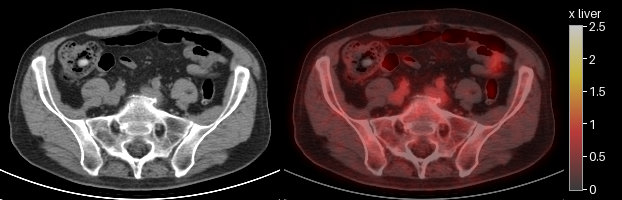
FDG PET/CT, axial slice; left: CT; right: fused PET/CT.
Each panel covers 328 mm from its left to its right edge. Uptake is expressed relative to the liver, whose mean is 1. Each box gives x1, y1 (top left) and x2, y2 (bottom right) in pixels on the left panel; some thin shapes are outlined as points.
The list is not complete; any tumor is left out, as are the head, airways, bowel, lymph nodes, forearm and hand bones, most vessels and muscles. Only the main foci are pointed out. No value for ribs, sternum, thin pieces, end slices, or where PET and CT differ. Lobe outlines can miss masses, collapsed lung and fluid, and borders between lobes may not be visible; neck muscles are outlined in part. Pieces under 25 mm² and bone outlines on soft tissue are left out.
The slice passes through the pelvis.
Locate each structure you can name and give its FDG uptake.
The left iliac artery is at x1=152 y1=78 x2=160 y2=88. Right iliac artery at x1=116 y1=80 x2=123 y2=88. The left iliac vein is at x1=142 y1=86 x2=162 y2=101. Right iliac vein: x1=105 y1=88 x2=120 y2=104. The left deep back muscles are at x1=144 y1=161 x2=168 y2=177, mean uptake 0.4 times the liver's. Right deep back muscles, x1=103 y1=158 x2=129 y2=177, mean uptake 0.4 times the liver's. Left gluteus maximus: x1=195 y1=153 x2=225 y2=170. Right gluteus maximus x1=43 y1=145 x2=79 y2=171: mean uptake 0.3 times the liver's. Left gluteus medius, outline 250,90 254,93 255,101 251,126 245,138 232,146 200,155 200,146 240,108, mean uptake 0.3 times the liver's. The right gluteus medius is at outline 24,90 29,91 44,111 73,136 78,145 77,152 49,142 30,129 21,103, mean uptake 0.3 times the liver's. The right gluteus minimus is at x1=31 y1=77 x2=35 y2=90. Left psoas x1=171 y1=80 x2=196 y2=105: mean uptake 0.3 times the liver's. Left iliacus: outline 231,79 231,93 224,110 207,122 198,122 195,119 198,114 221,103. The right psoas is at x1=82 y1=79 x2=108 y2=105, mean uptake 0.3 times the liver's. The right iliacus is at outline 50,81 53,83 60,101 70,108 82,110 83,115 81,117 69,116 60,109 52,96 49,86. Left ilium outline 239,66 248,70 246,89 240,101 202,138 194,151 192,165 183,175 177,176 172,165 175,151 194,124 207,126 225,110 231,98 235,70: mean uptake 0.5 times the liver's. The right ilium is at outline 39,56 44,58 47,84 56,107 69,119 83,120 88,134 98,147 102,163 96,174 90,174 83,167 80,145 75,135 45,105 40,96 31,67 33,60, mean uptake 0.6 times the liver's. Sacrum x1=86 y1=95 x2=192 y2=176: mean uptake 0.6 times the liver's.